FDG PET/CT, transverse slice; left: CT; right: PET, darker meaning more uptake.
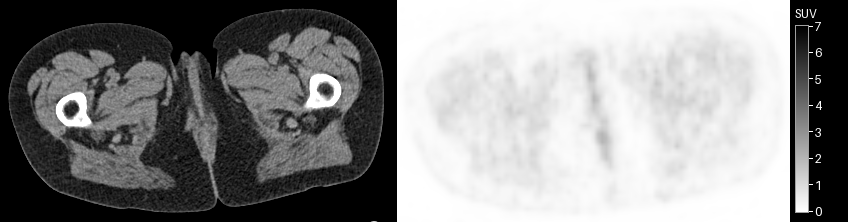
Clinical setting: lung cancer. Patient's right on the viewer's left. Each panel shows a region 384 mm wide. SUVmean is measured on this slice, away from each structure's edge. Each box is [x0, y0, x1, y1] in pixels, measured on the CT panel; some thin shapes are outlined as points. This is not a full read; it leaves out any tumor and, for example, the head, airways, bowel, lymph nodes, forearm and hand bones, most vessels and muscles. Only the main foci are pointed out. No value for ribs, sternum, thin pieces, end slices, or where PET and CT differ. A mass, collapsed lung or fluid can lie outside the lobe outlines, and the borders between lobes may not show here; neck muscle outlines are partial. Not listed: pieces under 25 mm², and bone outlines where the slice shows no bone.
Upper thighs.
[{"structure": "left gluteus maximus", "location": "[261, 121, 344, 177]", "uptake": "SUVmean about 0.6"}, {"structure": "right gluteus maximus", "location": "[68, 143, 169, 186]", "uptake": "SUVmean about 0.6"}, {"structure": "left femur", "location": "[304, 74, 341, 109]", "uptake": "SUVmean about 0.7"}, {"structure": "right femur", "location": "[56, 92, 91, 127]", "uptake": "SUVmean about 0.7"}]